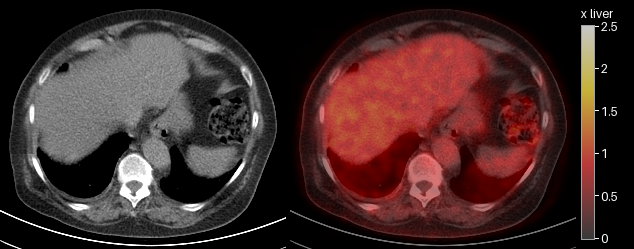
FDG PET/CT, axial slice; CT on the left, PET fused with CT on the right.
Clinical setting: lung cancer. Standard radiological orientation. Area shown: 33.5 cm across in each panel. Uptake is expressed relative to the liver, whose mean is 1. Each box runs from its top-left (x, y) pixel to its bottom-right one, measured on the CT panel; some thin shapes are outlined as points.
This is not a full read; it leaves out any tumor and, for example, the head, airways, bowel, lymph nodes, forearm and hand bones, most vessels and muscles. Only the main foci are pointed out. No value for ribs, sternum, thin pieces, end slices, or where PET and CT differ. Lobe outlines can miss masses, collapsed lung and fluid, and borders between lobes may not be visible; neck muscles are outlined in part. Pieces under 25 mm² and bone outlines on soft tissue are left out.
Level of the lung bases and upper abdomen.
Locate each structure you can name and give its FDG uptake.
Liver, (36, 32) to (188, 159), mean uptake on this slice 0.9 times the whole liver's mean. Lower lobe of the left lung, (160, 146) to (232, 202), about 0.5 x liver. Lower lobe of the right lung at (63, 167) to (111, 188) and (100, 142) to (128, 158). The spleen is at (187, 145) to (237, 176), about 0.6 x liver. Stomach with its contents (162, 91) to (192, 135): about 0.7 x liver. The aorta is at (142, 137) to (169, 168), about 0.7 x liver. IVC (119, 110) to (141, 129): about 0.8 x liver. The left paraspinal muscles are at (138, 199) to (181, 222), about 0.4 x liver. The right paraspinal muscles are at (90, 199) to (129, 220), about 0.5 x liver. Vertebrae (parts of two levels): (119, 154) to (150, 193) and (120, 192) to (149, 206). Right ribs at (40, 69) to (49, 83) and (30, 104) to (33, 122) and (32, 157) to (44, 180) and (69, 204) to (88, 209). The left ribs are at (244, 73) to (251, 85) and (253, 112) to (257, 127) and (228, 162) to (244, 184) and (181, 203) to (203, 210).